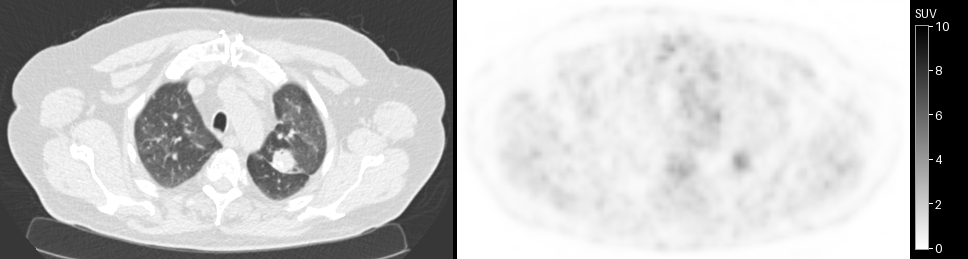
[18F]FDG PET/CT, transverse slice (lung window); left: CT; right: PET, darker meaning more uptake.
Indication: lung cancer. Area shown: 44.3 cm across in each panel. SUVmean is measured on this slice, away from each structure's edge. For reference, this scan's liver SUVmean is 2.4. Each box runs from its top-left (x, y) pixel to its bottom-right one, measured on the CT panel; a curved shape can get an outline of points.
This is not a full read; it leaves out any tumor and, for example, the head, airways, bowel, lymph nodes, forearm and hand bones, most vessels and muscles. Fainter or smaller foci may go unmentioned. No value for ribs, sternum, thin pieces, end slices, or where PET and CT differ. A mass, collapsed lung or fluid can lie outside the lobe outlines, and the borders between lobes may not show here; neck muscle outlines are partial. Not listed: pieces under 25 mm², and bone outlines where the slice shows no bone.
The slice passes through the chest.
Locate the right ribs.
At (166, 51) to (188, 79) and (128, 95) to (144, 117) and (128, 144) to (134, 162) and (137, 180) to (158, 196).
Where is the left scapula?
Outline (368, 155) (381, 155) (383, 159) (363, 171) (358, 184) (337, 206) (340, 216) (332, 218) (324, 214) (310, 214) (299, 218) (307, 207) (325, 207) (340, 198) (358, 179) (362, 160).
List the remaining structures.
Aorta: (228, 97) to (262, 150); SUVmean 1.7, below the liver
Right upper lobe: (134, 81) to (221, 188); SUVmean 0.6, well below the liver
Left ribs: (308, 84) to (327, 116) and (322, 151) to (332, 174) and (241, 171) to (246, 183) and (286, 197) to (310, 210)
Sternum: (200, 37) to (264, 70)
Right scapula: outline (74, 144) (90, 148) (94, 172) (113, 195) (127, 196) (134, 202) (148, 201) (152, 210) (142, 204) (120, 205) (112, 213) (101, 210) (106, 197) (88, 164) (72, 155) (70, 149); SUVmean 1.4
Left upper lobe: (255, 83) to (325, 176); SUVmean 0.7, well below the liver
Right deep back muscles: (182, 195) to (215, 220); SUVmean 0.9
Vertebra: (203, 152) to (241, 224); SUVmean 2.2
Left lower lobe: (246, 152) to (308, 199); SUVmean 0.6, well below the liver
Left deep back muscles: (226, 200) to (258, 222); SUVmean 1.1
Focal uptake in the chest, left of the midline, next to the left lower lobe, at (279, 157) to (285, 166): peak SUV 3.8 in this picture.